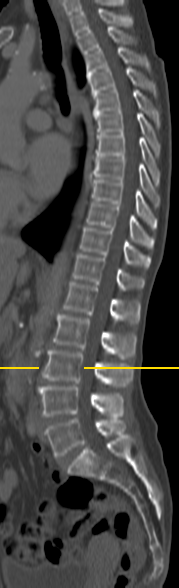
The yellow line on this side view shows where the following axial slice lies.
The slice is at L3.
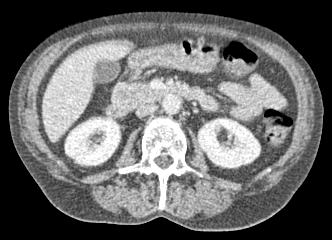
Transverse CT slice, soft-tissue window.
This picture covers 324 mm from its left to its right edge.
Body composition at L3:
Visceral fat: 101 cm²
Skeletal muscle: 110 cm², mean density 17 HU
Subcutaneous fat: 103 cm²